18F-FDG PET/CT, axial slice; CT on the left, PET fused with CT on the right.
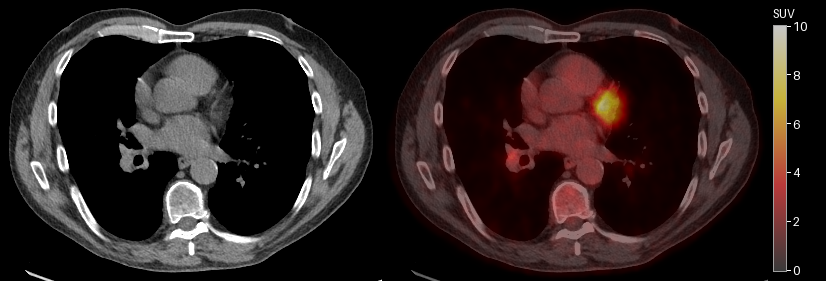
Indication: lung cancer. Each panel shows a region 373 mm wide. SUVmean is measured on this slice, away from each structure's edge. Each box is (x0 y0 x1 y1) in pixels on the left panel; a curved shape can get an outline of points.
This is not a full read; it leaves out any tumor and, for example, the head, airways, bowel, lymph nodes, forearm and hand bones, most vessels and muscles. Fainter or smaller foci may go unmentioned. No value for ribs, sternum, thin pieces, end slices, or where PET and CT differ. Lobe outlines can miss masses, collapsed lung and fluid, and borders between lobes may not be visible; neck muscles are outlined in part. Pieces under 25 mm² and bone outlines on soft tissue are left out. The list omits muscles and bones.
The slice passes through the chest.
On this slice:
- Left lower lobe: (209 120 311 234); SUVmean 0.6
- Right lower lobe: (69 152 177 239); SUVmean 0.6
- Right middle lobe: (58 58 143 162); SUVmean 0.5
- Left upper lobe: (183 37 313 146); SUVmean 0.4
- Right upper lobe: (71 37 173 68); SUVmean 0.3
- Left atrium: (157 116 209 153); SUVmean 1.9
- Right atrium: (132 71 151 109); SUVmean 1.8
- Aorta: (154 78 193 111) and (191 157 217 183); SUVmean 1.8
- Junction of the right ventricular outflow tract and the main pulmonary artery: (171 55 216 93); SUVmean 2.0